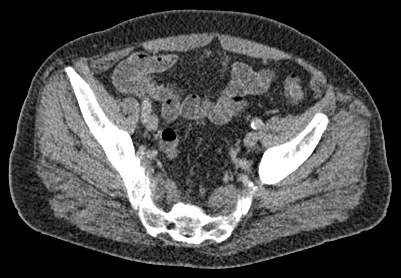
CT, axial slice, soft-tissue window.
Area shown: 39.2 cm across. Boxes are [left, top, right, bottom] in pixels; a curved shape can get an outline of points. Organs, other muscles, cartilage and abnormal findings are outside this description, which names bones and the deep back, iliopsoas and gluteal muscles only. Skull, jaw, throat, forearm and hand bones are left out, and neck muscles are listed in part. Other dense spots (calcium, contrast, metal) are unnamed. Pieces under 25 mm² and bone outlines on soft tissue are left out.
Pelvis.
Labeled structures:
Left hip bone: [259, 114, 327, 183] and [241, 198, 250, 214]
Right hip bone: outline 67,68 88,85 107,120 131,140 134,157 144,177 143,194 137,205 130,202 124,180 85,122
Sacrum: outline 147,180 150,202 164,214 176,204 184,204 195,207 210,218 235,220 234,214 240,204 238,219 229,236 221,242 204,239 198,243 176,240 166,231 151,236 139,214
Left gluteus maximus: outline 346,192 356,195 356,203 339,220 278,235 240,251 227,248 238,233 273,213
Right gluteus maximus: [36, 161, 140, 243]
Left gluteus medius: outline 352,121 360,121 363,126 362,155 353,186 337,194 270,205 270,196 296,186 337,154 340,138
Right gluteus medius: outline 46,87 55,90 63,125 75,145 90,164 111,173 111,180 104,182 88,172 63,165 41,151 38,116 41,93
Left gluteus minimus: outline 338,118 351,121 337,139 333,151 308,174 294,180 294,173 317,151 330,124
Right gluteus minimus: outline 58,78 68,82 75,106 102,147 102,158 90,154 67,123 56,88
Left iliopsoas: outline 324,95 333,106 328,111 318,112 294,137 276,146 267,146 261,140 260,130 264,122 275,116 283,118 299,113
Right iliopsoas: outline 84,69 115,98 137,102 139,112 131,128 120,129 113,125 81,74